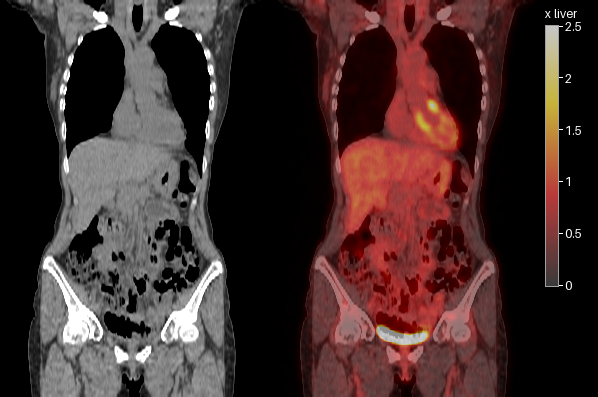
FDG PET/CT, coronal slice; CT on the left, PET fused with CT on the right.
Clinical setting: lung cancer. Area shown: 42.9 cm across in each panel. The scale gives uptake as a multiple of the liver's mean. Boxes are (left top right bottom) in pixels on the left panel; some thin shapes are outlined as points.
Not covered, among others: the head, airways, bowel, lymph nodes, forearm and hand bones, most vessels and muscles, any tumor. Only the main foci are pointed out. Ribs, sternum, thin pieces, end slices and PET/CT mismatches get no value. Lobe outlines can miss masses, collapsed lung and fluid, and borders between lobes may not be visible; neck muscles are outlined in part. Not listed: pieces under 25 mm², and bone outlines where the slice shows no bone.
The plane lies in the front part of the trunk.
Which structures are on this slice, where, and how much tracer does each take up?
[{"structure": "urinary bladder", "location": "(116 334 155 346)", "uptake": "peak above 2.5 times the liver's mean, the top of the scale"}, {"structure": "liver", "location": "(69 138 168 233)", "uptake": "here 1.0 times the whole liver's mean"}, {"structure": "left lower lobe", "location": "(188 125 204 171)", "uptake": "mean uptake 0.2 times the liver's"}, {"structure": "right lower lobe", "location": "(64 103 110 155)", "uptake": "mean uptake 0.2 times the liver's"}, {"structure": "right middle lobe", "location": "(65 81 121 118)", "uptake": "mean uptake 0.2 times the liver's"}, {"structure": "left upper lobe", "location": "(152 25 208 127)", "uptake": "mean uptake 0.2 times the liver's"}, {"structure": "right upper lobe", "location": "(68 28 123 87)", "uptake": "mean uptake 0.2 times the liver's"}, {"structure": "pancreas", "location": "(116 184 148 208)", "uptake": "mean uptake 0.7 times the liver's"}, {"structure": "spleen", "location": "(189 169 197 183)"}, {"structure": "stomach", "location": "(152 159 178 196)", "uptake": "mean uptake 1.0 times the liver's"}, {"structure": "left thyroid lobe", "location": "(144 0 148 21)"}, {"structure": "right thyroid lobe", "location": "(127 0 132 21)"}, {"structure": "myocardium", "location": "outline 157,103 160,106 166,106 167,109 173,109 173,112 181,119 184,140 179,146 165,146 164,143 159,143 154,137 149,137 149,134 144,130 142,119 154,131 156,137 161,138 162,141 167,141 168,144 177,144 180,140 181,134 178,122 168,112 160,112 160,109 157,108", "uptake": "peak uptake 2.4 times the liver's mean"}, {"structure": "right atrium", "location": "(113 94 140 137)", "uptake": "mean uptake 0.8 times the liver's"}, {"structure": "left ventricle", "location": "(143 106 180 143)", "uptake": "mean uptake 1.1 times the liver's"}, {"structure": "right ventricle", "location": "(134 128 158 143)"}, {"structure": "aorta", "location": "(132 50 154 108)", "uptake": "mean uptake 0.7 times the liver's"}, {"structure": "left external iliac artery", "location": "(168 300 172 308)"}, {"structure": "right external iliac artery", "location": "(94 300 99 305)"}, {"structure": "left external iliac vein", "location": "(167 306 170 312)"}, {"structure": "right external iliac vein", "location": "(96 306 100 312)"}, {"structure": "pulmonary artery", "location": "(149 69 163 93)", "uptake": "mean uptake 0.7 times the liver's"}, {"structure": "left gluteus medius", "location": "(209 278 222 327)", "uptake": "mean uptake 0.2 times the liver's"}, {"structure": "right gluteus medius", "location": "(40 272 54 333)", "uptake": "mean uptake 0.3 times the liver's"}, {"structure": "left gluteus minimus", "location": "(201 284 212 330)", "uptake": "mean uptake 0.3 times the liver's"}, {"structure": "right gluteus minimus", "location": "(52 278 63 321)", "uptake": "mean uptake 0.3 times the liver's"}, {"structure": "left iliopsoas", "location": "outline 201,275 203,277 199,287 189,297 186,305 183,308 175,308 176,297 183,294 187,288 192,288 and (186 341 202 362)", "uptake": "mean uptake 0.3 times the liver's"}, {"structure": "right iliopsoas", "location": "outline 64,275 80,284 80,287 84,288 85,291 92,291 94,288 93,312 89,312 89,309 78,299 and (67 347 77 358)", "uptake": "mean uptake 0.3 times the liver's"}, {"structure": "left hip bone", "location": "outline 215,259 220,263 222,271 215,274 206,284 197,306 195,321 184,321 175,340 161,340 160,334 166,322 172,313 181,313 182,309 190,302", "uptake": "mean uptake 0.4 times the liver's"}, {"structure": "left pubic bone", "location": "(135 347 151 362)"}, {"structure": "right ilium and acetabulum", "location": "outline 46,256 51,256 56,268 59,269 66,283 69,284 74,296 99,322 102,328 100,340 93,340 92,337 89,337 89,331 80,321 70,321 68,306 59,281 47,268 43,268", "uptake": "mean uptake 0.5 times the liver's"}, {"structure": "right pubic bone", "location": "(114 347 128 362)"}, {"structure": "left clavicle", "location": "(165 9 178 18)"}, {"structure": "right clavicle", "location": "(94 13 106 21)"}, {"structure": "left femur", "location": "(179 325 197 343)", "uptake": "mean uptake 0.2 times the liver's"}, {"structure": "right femur", "location": "(63 322 88 343)", "uptake": "mean uptake 0.3 times the liver's"}, {"structure": "right ribs", "location": "(94 25 104 30) and (78 38 82 43) and (68 56 72 65) and (64 72 69 80) and (61 88 65 93) and (60 100 64 112) and (62 122 65 140) and (64 156 67 174)"}, {"structure": "left ribs", "location": "(170 22 181 27) and (196 34 201 40) and (204 50 209 58) and (208 66 212 74) and (210 84 214 93) and (209 97 213 108) and (206 122 208 140) and (203 156 205 168)"}]
Increased uptake in or close to the urinary bladder lies at (105 325 154 343); peak above 2.5 times the liver's mean, the top of the scale.